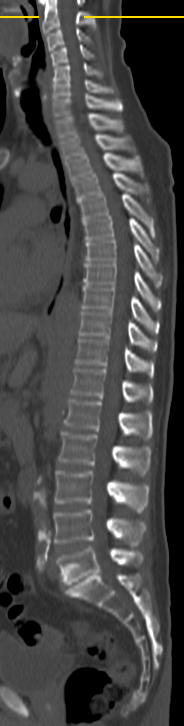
The yellow line on this side view shows where the following axial slice lies.
The line crosses the C2 vertebral body.
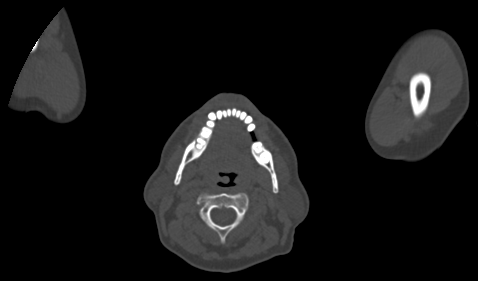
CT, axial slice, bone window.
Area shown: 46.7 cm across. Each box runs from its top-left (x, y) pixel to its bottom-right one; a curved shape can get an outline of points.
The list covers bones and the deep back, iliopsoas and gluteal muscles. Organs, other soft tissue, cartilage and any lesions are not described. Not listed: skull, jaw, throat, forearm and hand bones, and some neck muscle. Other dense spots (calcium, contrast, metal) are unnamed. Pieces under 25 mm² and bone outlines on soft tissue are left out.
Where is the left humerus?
At (409, 72) to (430, 119).
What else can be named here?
C2 vertebra: (197, 193) to (248, 242)